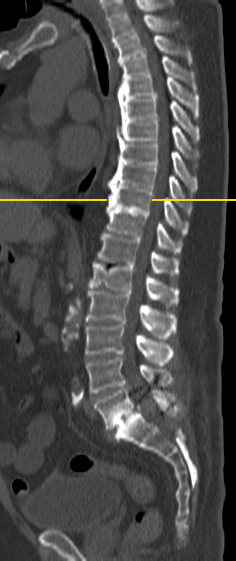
Sagittal CT along the spine; the yellow line, broken over the vertebra, marks the level of the next picture.
The slice is at T10.
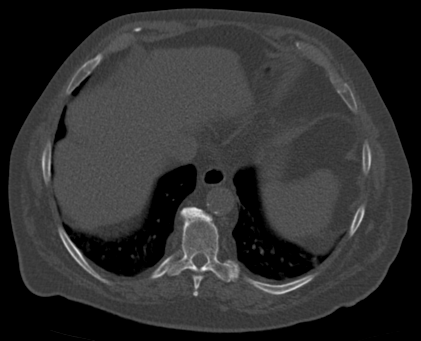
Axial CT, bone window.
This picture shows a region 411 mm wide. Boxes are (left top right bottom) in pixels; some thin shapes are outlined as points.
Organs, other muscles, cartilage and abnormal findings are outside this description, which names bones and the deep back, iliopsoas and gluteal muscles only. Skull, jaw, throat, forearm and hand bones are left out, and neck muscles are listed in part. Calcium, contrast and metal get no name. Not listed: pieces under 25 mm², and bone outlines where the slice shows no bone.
Anatomy:
Part of T9: (193 275 203 294)
T10 vertebra: (169 216 231 282)
Left 7th rib: (340 86 357 112)
Left 8th rib: (363 143 369 175)
Left 9th rib: (349 206 363 237)
Left 10th rib: outline 310,275 312,275 311,279 308,282 280,294 264,291 245,278 246,276 270,286 282,286 and (224 260 239 278)
Right 7th rib: outline 86,62 93,65 94,68 81,79 69,94 66,94 67,87 73,76
Right 8th rib: (42 143 51 185)
Right 9th rib: outline 59,229 65,232 86,263 101,278 108,281 109,285 76,262 62,242
Right 10th rib: (150 251 180 278)
Left deep back muscles: (201 276 255 303)
Right deep back muscles: (138 275 191 299)